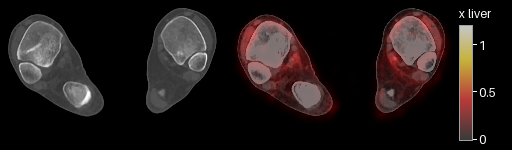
[18F]FDG PET/CT, transverse slice (bone window); CT on the left, PET fused with CT on the right.
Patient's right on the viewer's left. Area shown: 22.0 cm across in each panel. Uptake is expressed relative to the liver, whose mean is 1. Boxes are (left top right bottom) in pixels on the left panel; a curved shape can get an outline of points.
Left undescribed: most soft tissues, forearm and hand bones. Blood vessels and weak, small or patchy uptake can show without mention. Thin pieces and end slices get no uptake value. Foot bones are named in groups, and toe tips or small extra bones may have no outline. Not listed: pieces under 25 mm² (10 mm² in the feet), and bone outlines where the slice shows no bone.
Ankle or foot level.
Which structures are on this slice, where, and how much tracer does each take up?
| Structure | Location | Uptake |
|---|---|---|
| left fibula | (188 51 207 70) | about 0.1 x liver |
| right fibula | (18 60 41 82) | about 0.1 x liver |
| left tibia | (161 16 206 64) | about 0.1 x liver |
| right tibia | (16 20 61 67) | about 0.1 x liver |
| left tarsal bones | (158 93 161 98) | - |
| right tarsal bones | (64 82 91 107) | about 0.0 x liver |